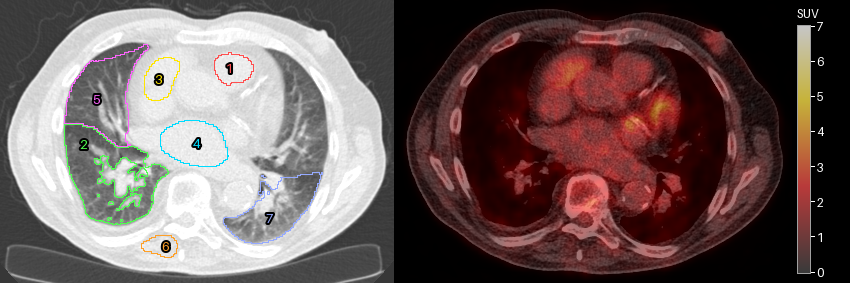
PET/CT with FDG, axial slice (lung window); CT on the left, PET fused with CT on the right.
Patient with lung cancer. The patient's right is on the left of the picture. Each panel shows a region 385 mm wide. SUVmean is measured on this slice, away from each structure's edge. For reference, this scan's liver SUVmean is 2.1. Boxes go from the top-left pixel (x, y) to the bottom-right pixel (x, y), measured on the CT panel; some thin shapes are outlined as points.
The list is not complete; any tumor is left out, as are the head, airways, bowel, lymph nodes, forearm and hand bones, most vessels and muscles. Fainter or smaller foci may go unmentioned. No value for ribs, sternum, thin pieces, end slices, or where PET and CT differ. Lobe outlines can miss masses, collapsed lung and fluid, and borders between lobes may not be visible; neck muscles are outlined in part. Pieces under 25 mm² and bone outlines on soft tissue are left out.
Thoracic level.
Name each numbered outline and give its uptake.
1: top of the right ventricular outflow tract or start of the pulmonary artery, mean SUV 1.6, below the liver
2: lower lobe of the right lung, mean SUV 0.7, well below the liver
3: right atrium, mean SUV 2.5, above the liver
4: left atrium, mean SUV 1.8, similar to the liver
5: middle lobe of the right lung, mean SUV 0.7, well below the liver
6: right paraspinal muscles, mean SUV 0.8
7: lower lobe of the left lung, mean SUV 1.0, below the liver
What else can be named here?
Upper lobe of the left lung: (252, 49) to (328, 176); mean SUV 0.7, well below the liver
Upper lobe of the right lung: (92, 43) to (142, 60)
Heart muscle: (254, 95) to (268, 120); SUV up to 4.0 here
Aorta: (175, 69) to (217, 108) and (223, 180) to (254, 211); mean SUV 1.7, below the liver
Pulmonary artery: (229, 83) to (240, 86)
Left paraspinal muscles: (188, 240) to (227, 262); mean SUV 0.9
Left scapula: outline (358, 166) (360, 167) (358, 175) (341, 190) (333, 207) (323, 213) (322, 209) (333, 200) (345, 174)
Right scapula: (32, 157) to (55, 190)
Sternum: (178, 30) to (223, 44)
Vertebrae (parts of two levels): (164, 174) to (220, 248) and (177, 249) to (184, 259); mean SUV 2.2
Right ribs: (94, 35) to (117, 51) and (63, 66) to (79, 85) and (52, 109) to (62, 133) and (57, 158) to (71, 197) and (97, 229) to (151, 245)
Left ribs: (278, 43) to (286, 51) and (311, 69) to (331, 100) and (331, 134) to (337, 159) and (308, 188) to (328, 222) and outline (211, 212) (220, 229) (239, 243) (260, 248) (279, 248) (270, 256) (240, 253) (232, 248) (233, 243) (228, 238) (209, 225) (207, 215)